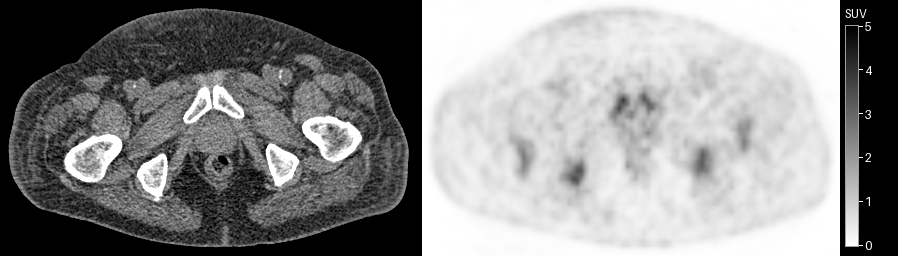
FDG PET/CT, axial view; CT on the left, PET in inverted gray scale on the right.
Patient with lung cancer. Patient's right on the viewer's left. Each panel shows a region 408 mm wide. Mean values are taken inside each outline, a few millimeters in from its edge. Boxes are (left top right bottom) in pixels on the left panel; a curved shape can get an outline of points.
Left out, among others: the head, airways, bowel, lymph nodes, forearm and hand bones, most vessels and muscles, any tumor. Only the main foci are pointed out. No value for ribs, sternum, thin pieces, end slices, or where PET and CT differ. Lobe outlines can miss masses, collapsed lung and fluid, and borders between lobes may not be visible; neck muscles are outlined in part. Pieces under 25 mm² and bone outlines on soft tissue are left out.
The slice passes through the pelvis.
| Structure | Location | Uptake |
|---|---|---|
| left femoral artery | (280 69 290 80) | - |
| left femoral vein | (268 70 275 75) | - |
| left gluteus maximus | (251 161 367 225) | SUVmean about 0.6 |
| right gluteus maximus | (86 187 198 229) | SUVmean about 0.7 |
| left iliopsoas | (296 81 327 111) | SUVmean about 0.8 |
| right iliopsoas | (94 100 124 129) | SUVmean about 0.7 |
| left ischium | (266 144 298 186) | SUVmean about 2.2 |
| left pubic bone | (213 84 242 120) | SUVmean about 2.4 |
| right ischium | (137 153 167 199) | SUVmean about 2.4 |
| right pubic bone | (183 87 210 123) | SUVmean about 2.7 |
| left femur | (302 116 360 161) | SUVmean about 1.2 |
| right femur | (65 134 121 181) | SUVmean about 1.1 |